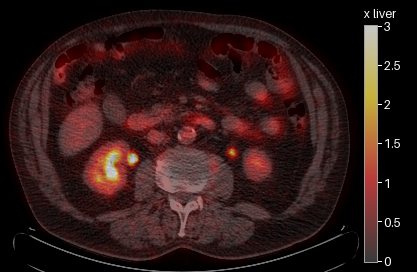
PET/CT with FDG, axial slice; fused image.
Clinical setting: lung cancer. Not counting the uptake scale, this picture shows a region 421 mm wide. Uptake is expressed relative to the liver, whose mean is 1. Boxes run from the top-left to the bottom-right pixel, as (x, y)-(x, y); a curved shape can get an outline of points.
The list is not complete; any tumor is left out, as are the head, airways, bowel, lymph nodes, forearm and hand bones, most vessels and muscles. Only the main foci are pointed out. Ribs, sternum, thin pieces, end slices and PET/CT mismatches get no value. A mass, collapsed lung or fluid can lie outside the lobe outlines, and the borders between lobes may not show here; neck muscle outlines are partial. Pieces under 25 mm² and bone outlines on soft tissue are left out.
Abdominal level.
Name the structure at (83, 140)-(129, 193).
Right kidney, mean uptake 1.3 times the liver's.
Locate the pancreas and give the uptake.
At (151, 103)-(187, 121); mean uptake 0.5 times the liver's.
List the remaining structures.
Right psoas: (134, 162)-(153, 198); mean uptake 0.3 times the liver's
Gallbladder: (103, 94)-(124, 122); mean uptake 0.3 times the liver's
Right deep back muscles: (114, 209)-(177, 244); mean uptake 0.3 times the liver's
Inferior vena cava: (148, 130)-(164, 143)
Left psoas: (213, 159)-(231, 197); mean uptake 0.2 times the liver's
Left deep back muscles: (189, 207)-(249, 243); mean uptake 0.2 times the liver's
Left kidney: (243, 148)-(271, 180)
Vertebrae (parts of two levels): (156, 162)-(200, 192) and (197, 197)-(202, 207) and outline (171, 200) (182, 207) (192, 201) (197, 205) (187, 214) (183, 235) (179, 235) (180, 217) (178, 212) (171, 207)
Liver: (58, 105)-(102, 156)
Aorta: (177, 126)-(196, 143); mean uptake 0.8 times the liver's
Increased uptake in or close to the right kidney lies at (105, 151)-(118, 178) and (128, 153)-(137, 163); brightest of these: peak above 3 times the liver's mean, the top of the scale.